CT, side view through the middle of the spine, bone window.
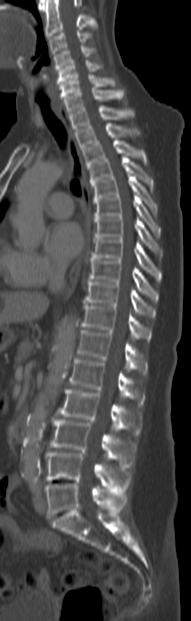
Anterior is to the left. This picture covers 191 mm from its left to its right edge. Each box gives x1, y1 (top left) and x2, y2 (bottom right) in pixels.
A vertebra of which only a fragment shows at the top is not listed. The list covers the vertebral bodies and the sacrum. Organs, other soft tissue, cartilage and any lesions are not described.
Vertebral levels from the top down:
C2: x1=45 y1=0 x2=62 y2=35 (only partly shown)
C3: x1=50 y1=35 x2=65 y2=49
C4: x1=56 y1=51 x2=69 y2=65
C5: x1=58 y1=66 x2=74 y2=80
C6: x1=59 y1=80 x2=78 y2=92
C7: x1=64 y1=94 x2=82 y2=110
T1: x1=70 y1=111 x2=88 y2=125
T2: x1=76 y1=129 x2=94 y2=145
T3: x1=84 y1=146 x2=102 y2=161
T4: x1=90 y1=162 x2=110 y2=179
T5: x1=94 y1=180 x2=116 y2=197
T6: x1=97 y1=198 x2=121 y2=215
T7: x1=97 y1=219 x2=122 y2=236
T8: x1=95 y1=240 x2=122 y2=257
T9: x1=92 y1=261 x2=121 y2=281
T10: x1=89 y1=282 x2=118 y2=303
T11: x1=86 y1=307 x2=114 y2=329
T12: x1=79 y1=333 x2=110 y2=356
L1: x1=70 y1=360 x2=104 y2=387
L2: x1=63 y1=390 x2=97 y2=418
L3: x1=53 y1=420 x2=89 y2=449
L4: x1=48 y1=453 x2=82 y2=479
L5: x1=47 y1=483 x2=77 y2=512
Sacrum and coccyx: x1=51 y1=507 x2=152 y2=611